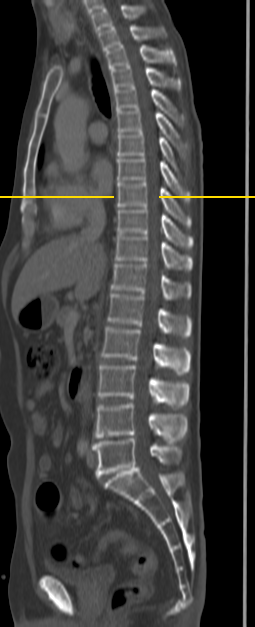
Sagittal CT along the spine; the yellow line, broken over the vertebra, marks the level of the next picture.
Level: T9.
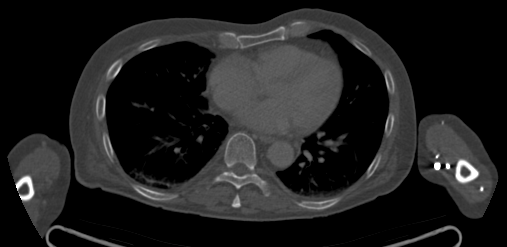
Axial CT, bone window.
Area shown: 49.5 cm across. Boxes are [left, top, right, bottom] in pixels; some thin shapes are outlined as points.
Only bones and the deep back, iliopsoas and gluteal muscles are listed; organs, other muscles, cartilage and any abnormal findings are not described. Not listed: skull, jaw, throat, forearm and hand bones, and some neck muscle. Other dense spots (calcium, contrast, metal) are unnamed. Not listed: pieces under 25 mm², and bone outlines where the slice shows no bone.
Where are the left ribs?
At [354, 41, 370, 56] and [385, 71, 393, 93] and [385, 114, 393, 136] and [366, 155, 379, 179] and [300, 198, 339, 209].
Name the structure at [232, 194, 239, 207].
Part of T8.
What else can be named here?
Right ribs: [138, 40, 157, 50] and [106, 60, 120, 79] and [97, 95, 105, 120] and [103, 134, 113, 162] and [134, 186, 177, 200]
Left humerus: [454, 158, 478, 183]
T9 vertebra: [224, 132, 256, 170] and outline 228,171 238,177 254,172 261,180 267,181 270,193 266,196 253,182 235,187 228,180 218,180 209,185 217,175
Sternum: [236, 27, 282, 47]
Right deep back muscles: [191, 184, 231, 205]
Right humerus: [16, 174, 34, 201]
Left deep back muscles: [241, 188, 285, 210]